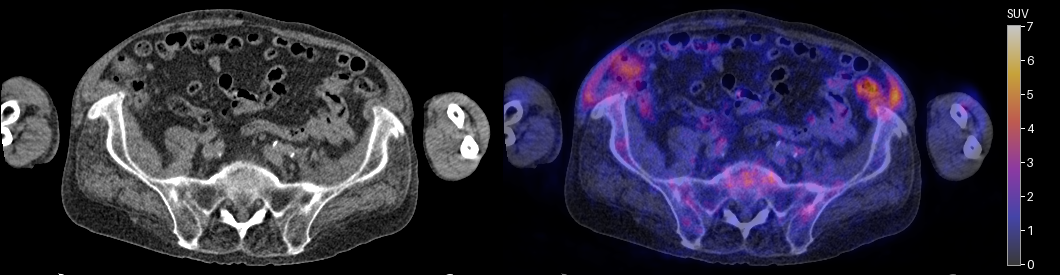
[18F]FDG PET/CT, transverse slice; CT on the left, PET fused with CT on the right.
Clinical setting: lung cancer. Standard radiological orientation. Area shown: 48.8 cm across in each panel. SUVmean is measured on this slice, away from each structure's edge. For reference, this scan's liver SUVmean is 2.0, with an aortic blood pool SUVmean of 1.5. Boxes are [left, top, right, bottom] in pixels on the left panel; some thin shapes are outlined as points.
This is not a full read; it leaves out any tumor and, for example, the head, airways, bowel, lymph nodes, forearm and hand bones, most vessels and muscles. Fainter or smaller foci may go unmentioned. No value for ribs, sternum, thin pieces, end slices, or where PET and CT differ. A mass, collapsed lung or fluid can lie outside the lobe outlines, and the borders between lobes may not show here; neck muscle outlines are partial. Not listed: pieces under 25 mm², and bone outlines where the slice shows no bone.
Pelvis.
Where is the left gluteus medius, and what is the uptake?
Outline 397,156 404,156 407,160 407,173 404,190 396,201 360,210 334,226 318,229 318,217 324,208 337,197 382,179; SUVmean about 0.7.
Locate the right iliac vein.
At [201, 144, 214, 159].
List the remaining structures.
Sacrum: [175, 162, 314, 216] and outline 263,208 265,212 262,221 251,224 242,238 236,227 221,221 221,210 231,214 238,224 245,224; SUVmean about 2.0
Right gluteus medius: [80, 153, 168, 220]; SUVmean about 0.6
Left ilium: outline 374,107 390,111 402,125 402,132 387,137 385,166 362,181 348,184 329,198 311,221 308,228 310,240 300,252 289,253 283,240 284,225 311,201 314,185 337,184 365,164 374,126; SUVmean about 1.6
Left deep back muscles: [248, 227, 280, 255]; SUVmean about 0.6
Left iliopsoas: [298, 120, 371, 183]; SUVmean about 1.1
Right gluteus maximus: [132, 216, 171, 243]; SUVmean about 0.5
Left iliac artery: [274, 142, 297, 158]
Right deep back muscles: [203, 225, 236, 252]; SUVmean about 0.6
Left iliac vein: [264, 147, 283, 166]
Right iliac artery: [198, 130, 216, 143]
Right iliopsoas: [126, 117, 194, 175]; SUVmean about 1.2
Right gluteus minimus: outline 97,124 102,124 105,128 106,149 120,169 107,163 101,153 95,138 95,125
Right ilium: outline 118,91 123,93 122,113 128,152 147,173 157,177 180,176 174,180 174,189 196,214 202,230 196,249 178,243 174,219 160,193 121,166 111,155 107,149 107,120 103,116 87,116 97,100; SUVmean about 1.6
Further areas of uptake in the abdomen or pelvis: [362, 81, 373, 96] and [388, 88, 396, 104]; highest among them: peak SUV 5.2 in this picture.